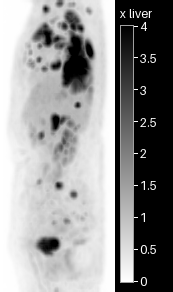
MIP of an FDG PET scan, seen from the left side, from the shoulders to the upper thighs; darker means more uptake.
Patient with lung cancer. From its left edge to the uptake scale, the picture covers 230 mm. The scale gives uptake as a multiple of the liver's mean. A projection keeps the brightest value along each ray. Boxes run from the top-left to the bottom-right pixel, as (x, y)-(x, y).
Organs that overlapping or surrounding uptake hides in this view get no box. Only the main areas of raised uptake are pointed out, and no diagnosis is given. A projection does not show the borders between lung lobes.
| Structure | Location | Uptake |
|---|---|---|
| liver | (20, 71)-(93, 157) | projected value about 1.1 x the liver's mean |
| urinary bladder | (27, 234)-(61, 257) | peak over 4 x liver, where the scale ends |
| kidney region | (50, 109)-(80, 167) | peak over 4 x liver, where the scale ends |
An area of increased uptake lies at the level of the chest, covering (31, 21)-(93, 92); peak over 4 x liver, where the scale ends. A focus of increased uptake lies at the level of the lower neck or upper chest, at (41, 4)-(50, 15); peak uptake 3.9 times the liver's mean. Focal uptake at the level of the abdomen, at (74, 101)-(81, 107): peak uptake 3.7 times the liver's mean. There is a focus of increased uptake at the level of the pelvis (peak uptake 3.7 times the liver's mean), at (54, 181)-(62, 190). A focus of increased uptake lies at the level of the chest, at (64, 9)-(80, 24); peak uptake 3.4 times the liver's mean. A focus of increased uptake lies at the level of the lower neck, at (54, 0)-(63, 7); peak uptake 2.9 times the liver's mean. At the edge of a vertebra, degenerative change or muscle can take up FDG; infection, inflammation or a tumor can look the same.
Further areas of uptake project over the abdomen or pelvis at (38, 131)-(44, 140); peak uptake 3.1 times the liver's mean.